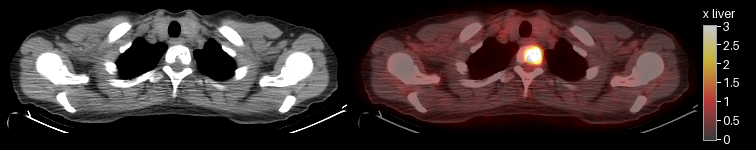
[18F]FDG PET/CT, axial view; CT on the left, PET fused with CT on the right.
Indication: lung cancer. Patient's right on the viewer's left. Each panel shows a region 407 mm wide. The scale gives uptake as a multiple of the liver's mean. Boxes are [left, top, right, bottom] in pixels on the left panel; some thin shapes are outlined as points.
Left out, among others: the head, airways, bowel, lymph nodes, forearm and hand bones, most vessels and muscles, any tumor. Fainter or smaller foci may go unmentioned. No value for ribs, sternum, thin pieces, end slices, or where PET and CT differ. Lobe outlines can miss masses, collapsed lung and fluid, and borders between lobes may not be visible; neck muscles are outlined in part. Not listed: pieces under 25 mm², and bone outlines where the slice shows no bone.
Lower neck and top of the chest.
Outlined structures:
- Left upper lobe: [194, 40, 234, 80]; mean uptake 0.2 times the liver's
- Right upper lobe: [117, 38, 165, 78]; mean uptake 0.2 times the liver's
- Left thyroid lobe: [177, 19, 195, 35]
- Right thyroid lobe: [158, 19, 172, 37]
- Left deep back muscles: [180, 78, 203, 99]; mean uptake 0.3 times the liver's
- Right deep back muscles: [148, 77, 171, 96]; mean uptake 0.3 times the liver's
- Left clavicle: [220, 27, 242, 45]
- Right clavicle: [110, 24, 128, 41]
- Left humerus: [283, 51, 312, 82]; mean uptake 0.2 times the liver's
- Right humerus: [36, 52, 64, 81]; mean uptake 0.2 times the liver's
- Left scapula: [260, 68, 295, 87] and [280, 96, 296, 111]; mean uptake 0.5 times the liver's
- Right scapula: [52, 67, 87, 86] and [57, 93, 73, 111]; mean uptake 0.4 times the liver's
- Vertebrae (parts of two levels): [166, 46, 190, 63] and outline 164,68 170,69 176,74 184,70 190,70 190,72 178,82 174,95 173,83 and [150, 73, 161, 81]
- Right ribs: [120, 43, 130, 52] and [105, 62, 116, 73] and outline 158,67 149,78 130,86 116,86 110,82 111,80 132,80
- Left ribs: [222, 46, 234, 56] and [234, 67, 246, 79]
Focal uptake at the edge of the spine, at [174, 44, 191, 64]: peak above 3 times the liver's mean, the top of the scale.